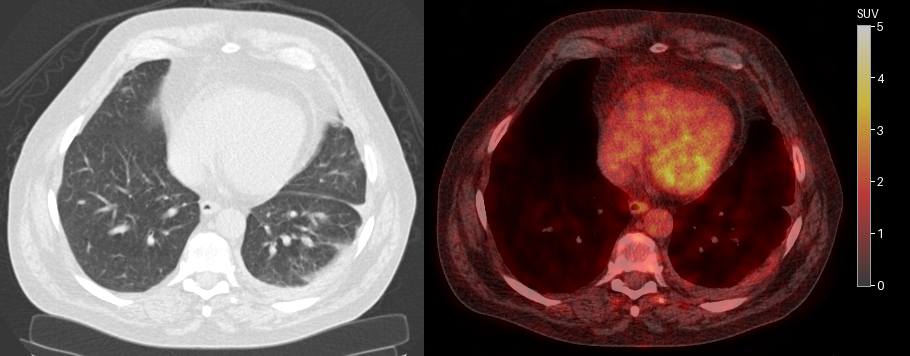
[18F]FDG PET/CT, transverse slice (lung window); left: CT; right: fused PET/CT.
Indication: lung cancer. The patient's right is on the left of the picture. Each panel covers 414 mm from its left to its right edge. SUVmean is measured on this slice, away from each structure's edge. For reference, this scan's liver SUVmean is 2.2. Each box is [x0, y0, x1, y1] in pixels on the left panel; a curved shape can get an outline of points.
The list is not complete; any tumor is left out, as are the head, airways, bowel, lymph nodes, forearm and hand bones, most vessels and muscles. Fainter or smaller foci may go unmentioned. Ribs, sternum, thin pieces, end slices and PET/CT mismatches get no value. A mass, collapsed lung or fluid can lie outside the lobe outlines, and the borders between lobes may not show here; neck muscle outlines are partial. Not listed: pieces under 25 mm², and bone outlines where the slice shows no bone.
The slice passes through the chest.
Left lower lobe [241, 191, 361, 286]: SUVmean about 0.6, well below the liver. Right lower lobe [57, 134, 199, 292]: SUVmean about 0.5, well below the liver. Right middle lobe, [81, 59, 170, 156], SUVmean about 0.1, well below the liver. Left upper lobe [280, 114, 365, 204]: SUVmean about 0.5, well below the liver. Myocardium, outline 281,99 297,103 307,114 307,138 290,176 279,187 268,193 246,192 241,185 262,182 280,167 300,133 300,114 294,108 281,107 264,116 248,136 231,149 226,167 221,159 221,146 255,111, SUVmean about 2.1, similar to the liver. Left atrium: [227, 169, 239, 182]. Right atrium [167, 114, 219, 184]: SUVmean about 1.8, below the liver. Left ventricle [227, 108, 300, 184]: SUVmean about 2.5, similar to the liver. Right ventricle, [192, 85, 280, 148], SUVmean about 2.0, similar to the liver. Aorta, [215, 208, 245, 238], SUVmean about 1.9, similar to the liver. The left deep back muscles are at [214, 297, 265, 324], SUVmean about 0.9. Right deep back muscles [144, 294, 199, 321]: SUVmean about 0.9. The vertebrae (parts of three levels) are at [191, 233, 225, 245] and [187, 254, 228, 273] and [184, 282, 228, 298] and [203, 306, 210, 315]. The right ribs are at [60, 119, 80, 153] and [49, 191, 57, 228] and [174, 263, 186, 281] and outline 77,277 93,283 117,299 131,300 131,302 115,304 107,301 86,289. Left ribs: [364, 146, 376, 182] and [355, 219, 373, 256] and [228, 268, 235, 284] and [272, 299, 314, 310].